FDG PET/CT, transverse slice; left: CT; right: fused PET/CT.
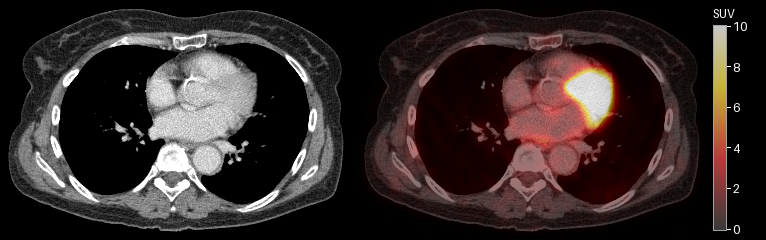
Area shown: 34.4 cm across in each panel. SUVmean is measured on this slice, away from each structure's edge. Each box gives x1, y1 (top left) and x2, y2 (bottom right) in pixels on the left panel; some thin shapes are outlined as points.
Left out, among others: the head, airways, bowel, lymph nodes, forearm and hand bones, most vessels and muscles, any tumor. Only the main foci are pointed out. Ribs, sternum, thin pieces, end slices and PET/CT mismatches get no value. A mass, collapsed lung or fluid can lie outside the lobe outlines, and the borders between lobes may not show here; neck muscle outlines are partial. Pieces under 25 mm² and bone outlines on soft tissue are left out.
Thoracic level.
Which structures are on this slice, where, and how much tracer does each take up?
Left lower lobe x1=202 y1=129 x2=302 y2=202: SUVmean 0.8. Right lower lobe, x1=59 y1=92 x2=164 y2=193, SUVmean 0.6. Right middle lobe, x1=66 y1=45 x2=175 y2=116, SUVmean 0.4. Left upper lobe, x1=217 y1=43 x2=309 y2=139, SUVmean 0.4. Myocardium, x1=211 y1=69 x2=258 y2=119, above SUV 10, the top of the scale. The left atrium is at x1=157 y1=103 x2=232 y2=139, SUVmean 2.0. Right atrium, x1=145 y1=65 x2=176 y2=108, SUVmean 1.4. Left ventricle: x1=206 y1=88 x2=233 y2=111. Right ventricle, x1=180 y1=52 x2=236 y2=80, SUVmean 1.9. Aorta, x1=193 y1=146 x2=221 y2=174 and x1=179 y1=80 x2=204 y2=104, SUVmean 1.6. Left deep back muscles x1=177 y1=191 x2=216 y2=213: SUVmean 0.8. The right deep back muscles are at x1=133 y1=189 x2=167 y2=213, SUVmean 0.9. The left scapula is at x1=303 y1=167 x2=316 y2=178. Right scapula at x1=36 y1=155 x2=63 y2=185. Sternum at x1=173 y1=34 x2=205 y2=48. Vertebrae (parts of two levels) at x1=156 y1=149 x2=188 y2=171 and x1=156 y1=178 x2=164 y2=184 and x1=179 y1=180 x2=188 y2=184 and x1=154 y1=182 x2=188 y2=201. Right ribs: x1=111 y1=37 x2=127 y2=45 and x1=63 y1=69 x2=78 y2=85 and x1=52 y1=106 x2=59 y2=124 and x1=51 y1=137 x2=61 y2=156 and x1=133 y1=166 x2=155 y2=192 and x1=69 y1=177 x2=96 y2=201. The left ribs are at x1=286 y1=55 x2=305 y2=80 and x1=308 y1=109 x2=315 y2=130 and x1=293 y1=149 x2=304 y2=174 and x1=189 y1=168 x2=206 y2=192 and x1=237 y1=191 x2=278 y2=211.